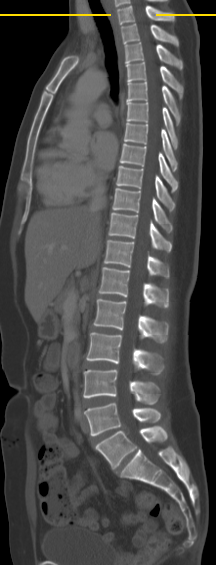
The yellow line on this side view shows where the following axial slice lies.
The line crosses the T1 vertebral body.
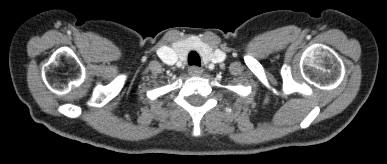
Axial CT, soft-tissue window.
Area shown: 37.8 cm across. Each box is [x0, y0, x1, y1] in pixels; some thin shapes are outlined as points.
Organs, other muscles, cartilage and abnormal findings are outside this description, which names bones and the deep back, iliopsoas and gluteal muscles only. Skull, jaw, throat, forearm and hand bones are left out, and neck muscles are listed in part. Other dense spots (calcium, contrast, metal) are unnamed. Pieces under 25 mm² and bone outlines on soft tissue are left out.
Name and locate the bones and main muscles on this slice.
The T1 vertebra is at outline 178,97 194,108 203,107 208,100 215,100 215,104 200,117 198,135 194,135 191,114 174,101 and [179, 77, 210, 95]. The left rib 1 is at [228, 85, 250, 95]. Right rib 1 at [147, 82, 178, 98]. Left clavicle at outline 245,56 250,56 259,63 266,75 269,86 264,84 248,66 244,59. Right clavicle: [89, 76, 125, 105]. Left humerus at [300, 44, 344, 90]. Right humerus: [42, 46, 84, 94]. Left scapula at [282, 66, 314, 95] and [301, 107, 319, 127]. Right scapula: [59, 103, 80, 117]. Left paraspinal muscles at [202, 110, 229, 132]. Right paraspinal muscles at [161, 107, 190, 129].